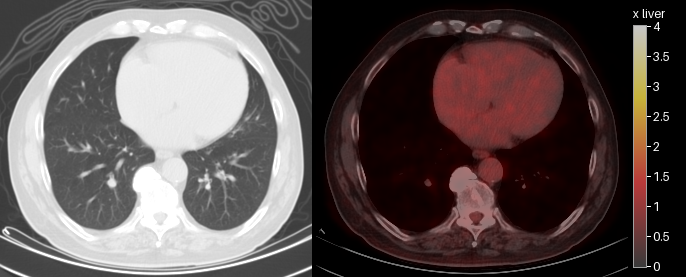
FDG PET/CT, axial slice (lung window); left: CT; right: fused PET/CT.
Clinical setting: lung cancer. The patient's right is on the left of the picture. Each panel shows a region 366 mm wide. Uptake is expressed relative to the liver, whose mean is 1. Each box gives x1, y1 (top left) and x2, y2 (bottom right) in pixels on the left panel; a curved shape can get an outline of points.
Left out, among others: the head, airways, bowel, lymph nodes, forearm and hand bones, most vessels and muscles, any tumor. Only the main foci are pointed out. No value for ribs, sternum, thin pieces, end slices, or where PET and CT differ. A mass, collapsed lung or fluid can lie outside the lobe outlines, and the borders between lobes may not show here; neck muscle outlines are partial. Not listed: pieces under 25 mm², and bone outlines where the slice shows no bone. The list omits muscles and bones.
The slice passes through the chest.
Left lower lobe x1=181 y1=136 x2=276 y2=230: mean uptake 0.2 times the liver's. The right lower lobe is at x1=44 y1=120 x2=155 y2=230, mean uptake 0.2 times the liver's. The right middle lobe is at x1=44 y1=36 x2=138 y2=133, mean uptake 0.1 times the liver's. The left upper lobe is at outline 239,53 256,70 265,85 274,113 276,136 252,135 228,140 220,138 239,120 248,101 249,77, mean uptake 0.2 times the liver's. Myocardium outline 224,59 237,62 245,71 248,82 246,101 238,118 226,130 211,137 203,137 197,132 217,125 236,106 241,93 239,73 232,66 222,66 210,73 178,105 175,94 200,69: mean uptake 0.6 times the liver's. The left atrium is at x1=144 y1=109 x2=195 y2=145, mean uptake 0.8 times the liver's. Right atrium, x1=116 y1=58 x2=172 y2=126, mean uptake 0.8 times the liver's. Left ventricle x1=179 y1=67 x2=240 y2=131: mean uptake 0.8 times the liver's. Right ventricle x1=149 y1=42 x2=224 y2=95: mean uptake 0.8 times the liver's. The aorta is at x1=163 y1=158 x2=187 y2=183, mean uptake 0.8 times the liver's.